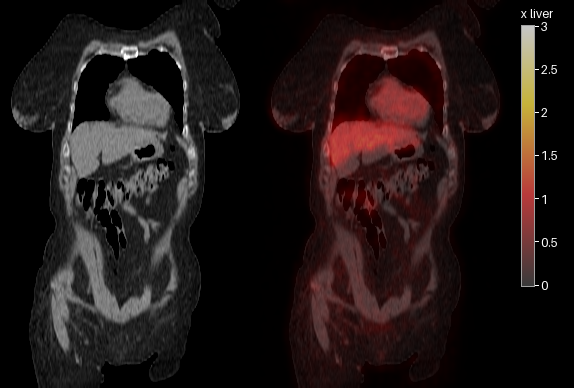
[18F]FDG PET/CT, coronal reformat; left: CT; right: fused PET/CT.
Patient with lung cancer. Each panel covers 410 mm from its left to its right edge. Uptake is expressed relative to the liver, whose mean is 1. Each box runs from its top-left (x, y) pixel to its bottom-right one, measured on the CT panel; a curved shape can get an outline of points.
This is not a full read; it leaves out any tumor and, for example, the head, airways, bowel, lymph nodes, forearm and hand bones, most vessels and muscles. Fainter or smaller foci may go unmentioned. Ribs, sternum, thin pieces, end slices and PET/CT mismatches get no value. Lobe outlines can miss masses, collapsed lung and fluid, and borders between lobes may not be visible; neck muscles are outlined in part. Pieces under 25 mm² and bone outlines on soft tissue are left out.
The plane lies in the front part of the trunk.
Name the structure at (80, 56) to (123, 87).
Right upper lobe, mean uptake 0.2 times the liver's.
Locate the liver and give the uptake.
At (72, 122) to (155, 177); here 0.9 times the whole liver's mean.
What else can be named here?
Left upper lobe: (129, 50) to (182, 127); mean uptake 0.2 times the liver's
Left ventricle: (146, 97) to (165, 121); mean uptake 0.7 times the liver's
Myocardium: (139, 94) to (169, 124)
Right ventricle: (110, 78) to (147, 124); mean uptake 0.7 times the liver's
Right ribs: (81, 66) to (85, 71) and (69, 122) to (71, 130) and (64, 144) to (68, 152)
Right middle lobe: (73, 81) to (108, 127); mean uptake 0.3 times the liver's
Left ribs: (176, 63) to (180, 68) and (183, 81) to (186, 90) and (183, 103) to (186, 112) and (183, 125) to (187, 134)
Stomach: (130, 141) to (162, 162); mean uptake 0.4 times the liver's
Sternum: (121, 47) to (137, 58)
Right iliopsoas: (61, 310) to (66, 321)